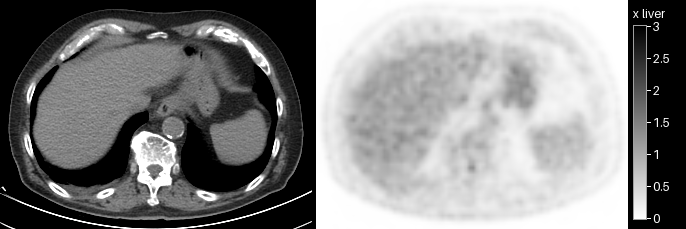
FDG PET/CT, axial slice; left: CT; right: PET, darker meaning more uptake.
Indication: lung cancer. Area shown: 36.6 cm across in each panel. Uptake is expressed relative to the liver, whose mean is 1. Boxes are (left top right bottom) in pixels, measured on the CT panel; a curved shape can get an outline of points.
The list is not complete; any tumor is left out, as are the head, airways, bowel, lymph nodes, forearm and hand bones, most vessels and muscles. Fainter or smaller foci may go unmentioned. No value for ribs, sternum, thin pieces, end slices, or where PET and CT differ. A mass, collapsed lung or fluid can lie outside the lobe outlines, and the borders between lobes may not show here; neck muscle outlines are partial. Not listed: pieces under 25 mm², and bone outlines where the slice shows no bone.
Lower chest and upper abdomen.
[{"structure": "liver", "location": "(33 45 185 166)", "uptake": "here 1.0 times the whole liver's mean"}, {"structure": "left lower lobe", "location": "outline 259,94 273,94 276,109 272,147 262,170 250,181 231,190 215,191 195,186 187,178 182,166 182,150 187,140 188,124 194,125 204,151 213,161 227,166 250,164 265,151 273,122 272,112 260,100", "uptake": "mean uptake 0.3 times the liver's"}, {"structure": "right lower lobe", "location": "outline 142,112 145,112 146,119 130,135 125,168 118,177 102,186 77,188 54,181 42,169 33,151 32,146 45,164 59,169 86,169 98,164 112,151 124,125 and outline 54,68 56,69 53,71 52,76 36,96 34,114 31,119 33,93 39,86 41,80", "uptake": "mean uptake 0.6 times the liver's"}, {"structure": "left upper lobe", "location": "(254 68 273 95)"}, {"structure": "spleen", "location": "(210 110 266 161)", "uptake": "mean uptake 0.7 times the liver's"}, {"structure": "stomach", "location": "(178 47 218 114)", "uptake": "mean uptake 1.2 times the liver's"}, {"structure": "aorta", "location": "(162 118 184 137)", "uptake": "mean uptake 0.7 times the liver's"}, {"structure": "inferior vena cava", "location": "(128 96 148 113)"}, {"structure": "left deep back muscles", "location": "(159 185 197 207)", "uptake": "mean uptake 0.4 times the liver's"}, {"structure": "right deep back muscles", "location": "(105 184 147 208)", "uptake": "mean uptake 0.4 times the liver's"}, {"structure": "vertebrae (parts of two levels)", "location": "(136 133 174 184) and outline 145,176 153,180 162,178 167,183 157,188 155,193 157,203 153,205 148,202 151,197 148,185 138,180 138,178", "uptake": "mean uptake 0.7 times the liver's"}, {"structure": "right ribs", "location": "(27 84 34 103) and (24 134 32 156) and (49 183 69 197) and (97 189 113 197)"}, {"structure": "left ribs", "location": "(260 63 269 75) and (277 99 281 116) and (272 139 278 156) and (173 164 179 175) and (245 176 263 191) and (196 191 216 200)"}]